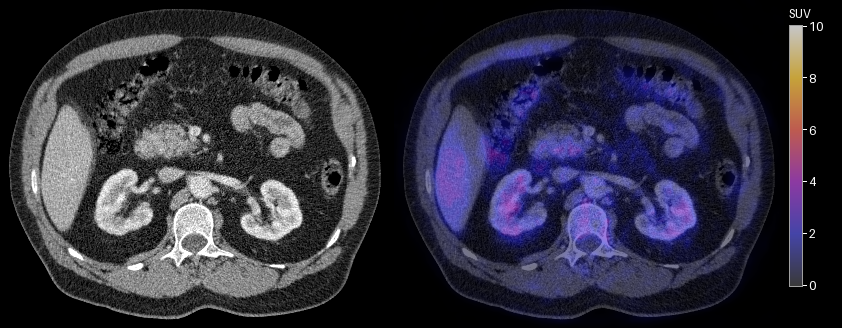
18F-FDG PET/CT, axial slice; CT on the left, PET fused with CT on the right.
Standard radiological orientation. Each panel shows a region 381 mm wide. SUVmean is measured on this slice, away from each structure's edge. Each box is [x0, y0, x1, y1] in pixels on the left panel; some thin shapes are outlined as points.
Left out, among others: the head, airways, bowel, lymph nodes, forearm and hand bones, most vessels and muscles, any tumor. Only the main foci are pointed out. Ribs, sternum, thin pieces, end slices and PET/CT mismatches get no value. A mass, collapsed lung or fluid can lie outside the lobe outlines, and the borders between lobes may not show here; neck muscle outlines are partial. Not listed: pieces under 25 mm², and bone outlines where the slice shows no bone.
The slice passes through the abdomen.
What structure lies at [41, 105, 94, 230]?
Liver, SUVmean about 1.9.
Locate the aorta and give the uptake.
At [189, 176, 212, 198]; SUVmean about 1.8.
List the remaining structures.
Vertebra: outline 190,203 205,206 211,212 212,242 231,256 198,253 209,242 198,231 187,233 181,239 181,248 191,253 180,264 176,265 171,256 162,258 175,247 173,220 176,212; SUVmean about 2.1
Right deep back muscles: [110, 263, 191, 295]; SUVmean about 0.8
Pancreas: [159, 123, 194, 156]; SUVmean about 1.6
Right kidney: [95, 169, 152, 235]; SUVmean about 2.4
Right ribs: [32, 171, 35, 191] and [69, 248, 83, 259] and [129, 263, 141, 268]
Inferior vena cava: [158, 166, 181, 181]; SUVmean about 1.8
Left kidney: [239, 180, 302, 239]; SUVmean about 2.3
Left deep back muscles: [202, 259, 271, 293]; SUVmean about 0.7
Left ribs: [327, 229, 338, 247] and [270, 265, 283, 267]